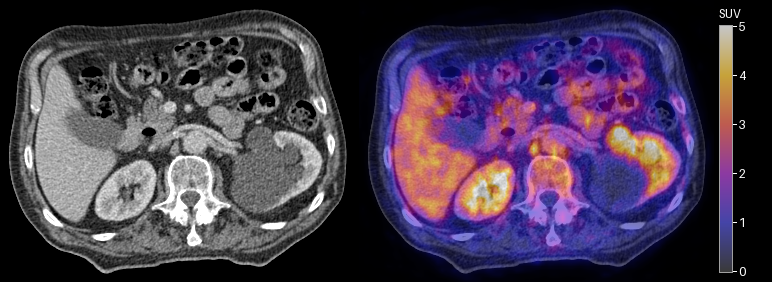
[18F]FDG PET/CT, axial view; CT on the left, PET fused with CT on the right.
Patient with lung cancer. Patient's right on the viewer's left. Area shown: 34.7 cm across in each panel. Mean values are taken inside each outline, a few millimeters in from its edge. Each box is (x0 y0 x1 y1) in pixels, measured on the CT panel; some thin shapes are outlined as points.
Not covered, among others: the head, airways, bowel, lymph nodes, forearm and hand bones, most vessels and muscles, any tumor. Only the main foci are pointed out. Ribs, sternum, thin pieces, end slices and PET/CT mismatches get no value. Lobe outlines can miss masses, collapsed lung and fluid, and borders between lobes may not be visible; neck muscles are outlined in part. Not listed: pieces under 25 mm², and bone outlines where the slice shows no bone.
The slice passes through the abdomen.
Outlined structures:
Gallbladder: (69 113 120 147); SUVmean 1.3
Left kidney: (274 131 321 203); SUVmean 3.6
Right kidney: (95 161 156 220); SUVmean 3.8
Liver: (35 64 117 221); SUVmean 3.1
Pancreas: (143 98 174 132); SUVmean 2.4
Aorta: (183 130 208 152); SUVmean 2.5
Inferior vena cava: (151 133 170 147)
Left deep back muscles: (203 215 259 249); SUVmean 1.1
Right deep back muscles: (115 221 182 250); SUVmean 0.9
Left psoas: (218 174 221 187)
Right psoas: (158 187 164 195)
Vertebrae (parts of two levels): (154 156 228 221) and (175 208 187 224) and (188 208 208 244); SUVmean 2.7
Right ribs: (31 105 39 112) and (24 147 31 167) and (44 210 62 226) and (94 233 114 240)
Left ribs: (315 98 325 113) and (328 136 333 153) and (309 193 322 210) and (262 222 284 227)
On PET there is increased uptake at (253 128 276 153) and (285 140 301 160), in or next to the left kidney (brightest of these: peak above SUV 5, the top of the scale). Increased uptake in or close to the right kidney lies at (108 178 135 208) and (132 172 147 200); highest among them: peak above SUV 5, the top of the scale.